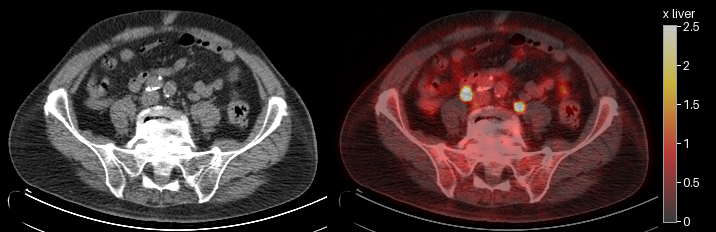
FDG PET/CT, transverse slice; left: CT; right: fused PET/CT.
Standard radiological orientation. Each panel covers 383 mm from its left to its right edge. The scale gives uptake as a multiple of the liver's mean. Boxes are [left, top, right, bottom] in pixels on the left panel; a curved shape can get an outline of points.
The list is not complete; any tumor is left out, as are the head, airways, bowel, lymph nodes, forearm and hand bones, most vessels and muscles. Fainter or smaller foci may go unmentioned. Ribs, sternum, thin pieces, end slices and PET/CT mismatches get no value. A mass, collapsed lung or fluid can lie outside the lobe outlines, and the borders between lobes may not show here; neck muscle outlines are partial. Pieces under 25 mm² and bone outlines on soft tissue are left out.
Pelvis.
| Structure | Location | Uptake |
|---|---|---|
| left common iliac artery | [164, 82, 175, 97] | - |
| right common iliac artery | [146, 77, 161, 90] | - |
| right common iliac vein | [141, 95, 150, 106] | - |
| left deep back muscles | [165, 190, 192, 205] | mean uptake 0.4 times the liver's |
| right deep back muscles | [126, 183, 156, 204] | mean uptake 0.5 times the liver's |
| left gluteus maximus | [218, 176, 263, 199] | mean uptake 0.2 times the liver's |
| right gluteus maximus | [76, 170, 102, 189] | - |
| left gluteus medius | outline 286,122 289,131 287,144 275,162 244,176 224,179 226,170 237,158 261,144 | mean uptake 0.2 times the liver's |
| right gluteus medius | outline 48,119 59,122 70,136 95,156 102,167 100,175 65,155 52,143 46,131 | mean uptake 0.3 times the liver's |
| left psoas | [190, 102, 219, 129] | mean uptake 0.3 times the liver's |
| left iliacus | outline 263,109 265,116 262,126 251,140 229,149 219,145 221,140 243,139 | - |
| right psoas | [110, 98, 135, 131] | mean uptake 0.3 times the liver's |
| right iliopsoas | [85, 132, 104, 141] | - |
| left ilium | outline 273,97 281,99 285,104 285,114 279,124 258,143 234,156 220,174 214,192 207,200 200,202 195,184 216,161 218,150 222,153 232,152 253,140 264,125 269,102 | mean uptake 0.6 times the liver's |
| right ilium | outline 59,89 64,89 66,93 68,114 74,128 94,144 108,144 108,151 124,178 120,197 107,185 105,169 95,152 58,118 45,112 48,96 | mean uptake 0.6 times the liver's |
| sacrum | [109, 144, 217, 185] and [143, 178, 178, 190] | mean uptake 0.6 times the liver's |
| vertebra | [128, 120, 191, 146] | mean uptake 0.6 times the liver's |
There is also increased uptake at [130, 87, 140, 100] and [184, 102, 192, 110] (brightest of these: peak above 2.5 times the liver's mean, the top of the scale), outside the named organs.